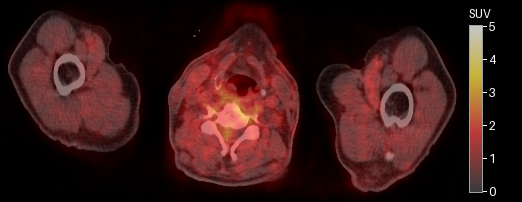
FDG PET/CT, axial slice; fused image.
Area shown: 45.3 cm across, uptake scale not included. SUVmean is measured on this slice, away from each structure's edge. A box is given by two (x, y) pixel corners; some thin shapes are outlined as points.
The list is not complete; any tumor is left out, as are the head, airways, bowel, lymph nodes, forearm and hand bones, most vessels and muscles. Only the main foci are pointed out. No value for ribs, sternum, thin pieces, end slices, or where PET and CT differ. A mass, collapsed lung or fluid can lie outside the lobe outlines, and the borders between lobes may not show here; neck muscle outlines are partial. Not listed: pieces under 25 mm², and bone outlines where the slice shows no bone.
Middle of the neck.
The left deep back muscles (part) are at (240, 146)-(251, 159). Left humerus, (381, 83)-(412, 128), SUVmean about 0.4. The right humerus is at (54, 54)-(84, 95), SUVmean about 0.4. The left scapula is at (386, 153)-(394, 160). The cervical vertebrae (parts of two levels) are at (200, 105)-(257, 127) and (204, 122)-(213, 125) and outline (203, 123) (206, 126) (216, 126) (217, 132) (229, 148) (243, 134) (257, 134) (257, 138) (241, 139) (233, 151) (236, 154) (234, 161) (228, 150) (223, 155) (221, 153) (223, 146) (216, 133) (201, 130) and (246, 125)-(257, 133), SUVmean about 2.0.